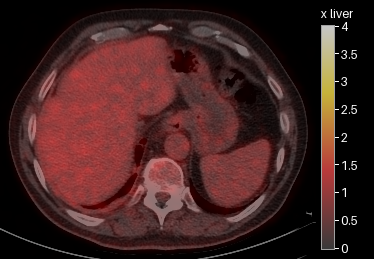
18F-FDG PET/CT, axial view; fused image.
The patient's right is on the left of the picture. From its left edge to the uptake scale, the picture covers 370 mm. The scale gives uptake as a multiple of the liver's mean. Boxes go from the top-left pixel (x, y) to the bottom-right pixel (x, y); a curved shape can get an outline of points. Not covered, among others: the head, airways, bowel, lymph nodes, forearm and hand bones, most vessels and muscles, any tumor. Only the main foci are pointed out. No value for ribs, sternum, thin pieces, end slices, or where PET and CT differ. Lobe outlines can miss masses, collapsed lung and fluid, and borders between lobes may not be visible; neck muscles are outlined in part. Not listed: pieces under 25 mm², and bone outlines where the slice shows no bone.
Lower chest and upper abdomen.
Structures:
Liver: (36, 37) to (175, 204); mean uptake on this slice 1.0 times the whole liver's mean
Left lower lobe: outline (191, 189) (209, 204) (222, 207) (223, 209) (230, 209) (232, 210) (231, 212) (210, 212) (203, 208) (192, 196)
Right lower lobe: (105, 177) to (134, 203) and (136, 146) to (141, 160)
Spleen: (200, 140) to (270, 205); mean uptake 0.7 times the liver's
Stomach: (166, 46) to (238, 154); mean uptake 0.5 times the liver's
Aorta: (164, 133) to (189, 158); mean uptake 0.7 times the liver's
Inferior vena cava: (132, 119) to (143, 128)
Left deep back muscles: (166, 213) to (217, 235); mean uptake 0.4 times the liver's
Right deep back muscles: (107, 210) to (156, 234); mean uptake 0.4 times the liver's
Vertebrae (parts of two levels): (144, 158) to (184, 205) and outline (144, 202) (153, 204) (160, 209) (164, 209) (168, 206) (180, 206) (167, 212) (161, 224) (156, 212); mean uptake 0.8 times the liver's
Right ribs: (39, 71) to (55, 98) and (29, 117) to (35, 140) and (34, 160) to (45, 188) and (134, 188) to (143, 199) and (67, 211) to (102, 225)
Left ribs: (268, 77) to (282, 97) and (281, 113) to (288, 132) and (277, 149) to (283, 169) and (182, 190) to (198, 211) and outline (261, 196) (263, 196) (262, 201) (248, 214) (235, 221) (226, 219) (239, 215)